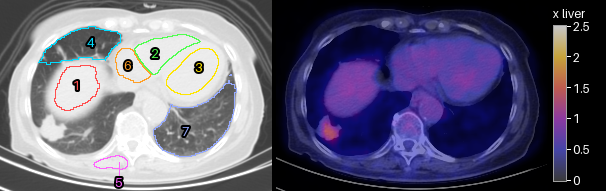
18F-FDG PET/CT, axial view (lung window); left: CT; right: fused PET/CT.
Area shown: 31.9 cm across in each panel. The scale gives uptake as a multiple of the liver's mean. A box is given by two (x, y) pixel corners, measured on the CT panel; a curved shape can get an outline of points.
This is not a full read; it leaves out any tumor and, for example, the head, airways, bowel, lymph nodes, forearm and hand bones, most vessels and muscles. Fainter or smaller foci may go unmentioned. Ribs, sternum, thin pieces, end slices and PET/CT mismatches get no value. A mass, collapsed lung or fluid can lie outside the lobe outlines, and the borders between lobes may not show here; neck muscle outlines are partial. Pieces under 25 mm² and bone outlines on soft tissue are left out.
Level of the lung bases and upper abdomen.
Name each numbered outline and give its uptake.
1: liver, mean uptake on this slice 0.9 times the whole liver's mean
2: right ventricle, mean uptake 0.7 times the liver's
3: left ventricle, mean uptake 0.7 times the liver's
4: right middle lobe, mean uptake 0.2 times the liver's
5: right deep back muscles, mean uptake 0.4 times the liver's
6: right atrium, mean uptake 0.7 times the liver's
7: left lower lobe, mean uptake 0.3 times the liver's
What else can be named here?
Right lower lobe: (30, 63)-(134, 155); mean uptake 0.4 times the liver's
Left upper lobe: (225, 65)-(234, 83)
Myocardium: outline (200, 42) (211, 43) (222, 52) (224, 66) (221, 76) (214, 87) (200, 99) (192, 102) (176, 101) (161, 87) (158, 73) (179, 52)
Aorta: (143, 97)-(166, 123); mean uptake 0.7 times the liver's
Inferior vena cava: (118, 76)-(138, 91)
Left deep back muscles: (136, 157)-(174, 171); mean uptake 0.4 times the liver's
Vertebrae (parts of two levels): (117, 112)-(153, 158) and (123, 152)-(142, 163); mean uptake 0.6 times the liver's
Right ribs: (42, 36)-(56, 48) and (28, 63)-(35, 80) and (25, 98)-(30, 117) and (99, 135)-(118, 157) and (37, 139)-(60, 158)
Left ribs: (225, 45)-(236, 60) and (235, 74)-(240, 91) and (233, 104)-(239, 121) and (205, 137)-(227, 156) and outline (149, 137) (159, 149) (178, 160) (171, 161) (156, 156) (146, 142)